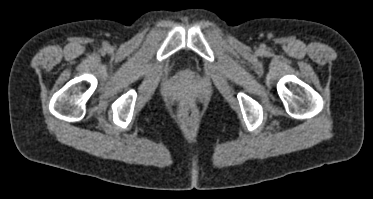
Transverse CT slice, soft-tissue window.
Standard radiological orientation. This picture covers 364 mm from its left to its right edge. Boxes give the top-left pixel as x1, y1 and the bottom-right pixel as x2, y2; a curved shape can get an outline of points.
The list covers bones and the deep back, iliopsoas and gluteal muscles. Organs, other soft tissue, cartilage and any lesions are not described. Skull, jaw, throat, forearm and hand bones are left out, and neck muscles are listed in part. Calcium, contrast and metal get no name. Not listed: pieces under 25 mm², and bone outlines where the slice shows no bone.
Pelvic level.
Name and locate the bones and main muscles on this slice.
The left ischium is at x1=238 y1=94 x2=261 y2=131. Left pubic bone at x1=187 y1=23 x2=214 y2=60. The right ischium is at x1=112 y1=90 x2=135 y2=128. Right pubic bone: x1=156 y1=23 x2=185 y2=60. Left femur at x1=277 y1=75 x2=322 y2=118. The right femur is at x1=49 y1=73 x2=97 y2=121. Left gluteus maximus: x1=215 y1=118 x2=328 y2=166. Right gluteus maximus at x1=51 y1=121 x2=168 y2=164. The left iliopsoas is at x1=272 y1=58 x2=290 y2=75. The right iliopsoas is at x1=80 y1=53 x2=99 y2=72.